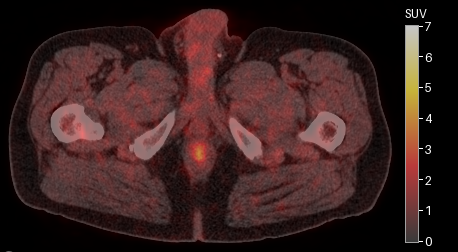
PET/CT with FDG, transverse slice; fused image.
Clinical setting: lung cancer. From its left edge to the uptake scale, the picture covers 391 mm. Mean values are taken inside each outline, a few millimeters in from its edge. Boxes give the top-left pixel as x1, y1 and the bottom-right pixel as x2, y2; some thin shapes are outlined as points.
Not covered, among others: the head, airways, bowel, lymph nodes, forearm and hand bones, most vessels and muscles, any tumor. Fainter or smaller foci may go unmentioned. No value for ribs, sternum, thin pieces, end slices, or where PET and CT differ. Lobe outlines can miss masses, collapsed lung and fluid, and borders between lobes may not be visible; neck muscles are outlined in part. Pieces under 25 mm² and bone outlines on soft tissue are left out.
The slice passes through the pelvis.
Left gluteus maximus x1=231 y1=161 x2=350 y2=225: SUVmean 0.7. The right gluteus maximus is at x1=45 y1=153 x2=168 y2=220, SUVmean 0.7. The left inferior pubic (ischiopubic) ramus and ischium are at x1=228 y1=118 x2=261 y2=158, SUVmean 0.8. The right inferior pubic (ischiopubic) ramus and ischium are at x1=129 y1=112 x2=174 y2=158, SUVmean 0.8. The left femur is at x1=298 y1=111 x2=345 y2=150, SUVmean 0.9. Right femur, x1=51 y1=104 x2=103 y2=142, SUVmean 1.1.